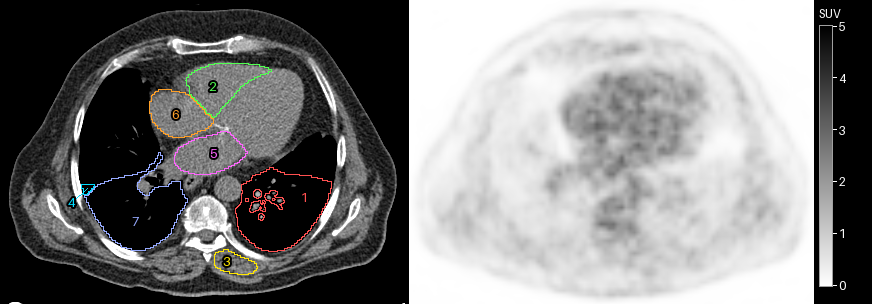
[18F]FDG PET/CT, axial slice; CT on the left, PET in inverted gray scale on the right.
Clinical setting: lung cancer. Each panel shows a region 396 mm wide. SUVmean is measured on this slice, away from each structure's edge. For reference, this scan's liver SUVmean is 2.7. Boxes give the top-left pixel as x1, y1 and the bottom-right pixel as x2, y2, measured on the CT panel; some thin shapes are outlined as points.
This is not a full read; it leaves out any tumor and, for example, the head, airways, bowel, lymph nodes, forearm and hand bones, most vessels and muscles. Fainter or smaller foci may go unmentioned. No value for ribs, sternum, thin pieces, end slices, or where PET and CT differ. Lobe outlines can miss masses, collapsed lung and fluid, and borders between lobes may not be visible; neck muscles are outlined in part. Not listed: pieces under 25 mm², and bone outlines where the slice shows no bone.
Thoracic level.
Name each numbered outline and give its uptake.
1: left lower lobe, SUVmean about 0.7, well below the liver
2: right ventricle, SUVmean about 1.9, below the liver
3: left deep back muscles, SUVmean about 1.0
4: right upper lobe
5: left atrium, SUVmean about 2.0, below the liver
6: right atrium, SUVmean about 2.0, below the liver
7: right lower lobe, SUVmean about 0.6, well below the liver
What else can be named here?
Right middle lobe: x1=80 y1=69 x2=159 y2=185; SUVmean about 0.4, well below the liver
Left upper lobe: x1=272 y1=134 x2=336 y2=180; SUVmean about 0.3, well below the liver
Myocardium: outline 272,70 288,70 301,80 304,103 287,142 270,156 252,157 248,152 268,143 288,119 297,99 294,81 290,77 269,80 219,125 215,117 241,87; SUVmean about 1.6, below the liver
Left ventricle: x1=220 y1=78 x2=296 y2=151; SUVmean about 1.9, below the liver
Aorta: x1=214 y1=175 x2=240 y2=200; SUVmean about 1.9, below the liver
Right deep back muscles: x1=157 y1=249 x2=202 y2=273; SUVmean about 0.8
Left scapula: x1=333 y1=199 x2=359 y2=234
Right scapula: x1=47 y1=196 x2=81 y2=232
Sternum: x1=176 y1=40 x2=230 y2=53
Vertebrae (parts of three levels): x1=186 y1=197 x2=227 y2=231 and x1=215 y1=235 x2=224 y2=242 and x1=186 y1=240 x2=225 y2=251 and x1=203 y1=254 x2=210 y2=259; SUVmean about 2.0
Right ribs: x1=101 y1=60 x2=120 y2=76 and x1=74 y1=107 x2=83 y2=142 and x1=72 y1=163 x2=82 y2=210 and x1=103 y1=238 x2=142 y2=259
Left ribs: x1=312 y1=66 x2=334 y2=113 and x1=337 y1=137 x2=344 y2=166 and x1=311 y1=189 x2=337 y2=239 and x1=225 y1=225 x2=259 y2=257